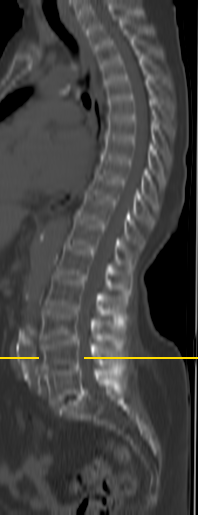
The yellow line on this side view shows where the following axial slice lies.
The line runs through the body of L4.
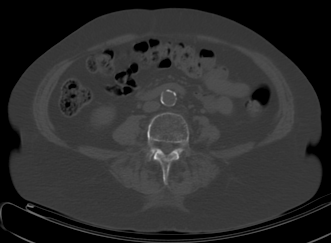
CT, axial slice, bone window.
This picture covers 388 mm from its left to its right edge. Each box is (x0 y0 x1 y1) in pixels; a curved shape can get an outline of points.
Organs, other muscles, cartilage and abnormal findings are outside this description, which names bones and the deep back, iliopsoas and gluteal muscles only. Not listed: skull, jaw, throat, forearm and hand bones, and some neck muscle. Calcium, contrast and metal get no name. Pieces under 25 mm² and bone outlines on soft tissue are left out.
L4 vertebra: (147 112 191 184). Part of L5: (146 149 153 159). The left deep back muscles are at (171 158 217 194). Right deep back muscles: (111 157 160 193). Left psoas: (198 117 217 142). The right psoas is at (113 116 141 144).